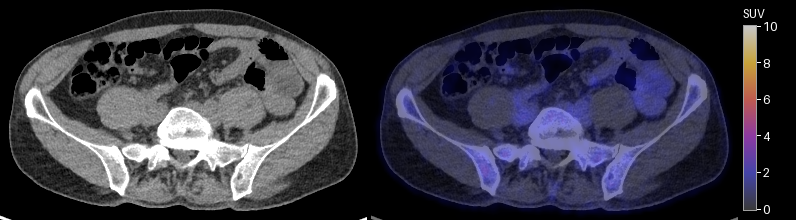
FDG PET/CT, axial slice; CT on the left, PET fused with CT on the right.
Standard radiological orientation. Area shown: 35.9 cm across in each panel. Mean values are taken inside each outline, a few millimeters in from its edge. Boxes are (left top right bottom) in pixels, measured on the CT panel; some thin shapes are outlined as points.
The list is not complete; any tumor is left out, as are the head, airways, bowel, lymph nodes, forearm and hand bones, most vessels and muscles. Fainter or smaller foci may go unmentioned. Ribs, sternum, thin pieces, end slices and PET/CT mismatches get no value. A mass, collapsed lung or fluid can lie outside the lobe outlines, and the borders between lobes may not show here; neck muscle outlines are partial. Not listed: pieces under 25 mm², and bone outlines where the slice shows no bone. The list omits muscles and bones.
Pelvic level.
Structures:
- Left iliac artery: (205 99 215 108)
- Right iliac artery: (146 85 168 104)
- Left iliac vein: (187 101 219 126); SUVmean about 1.7
- Right iliac vein: (143 104 164 124); SUVmean about 2.0